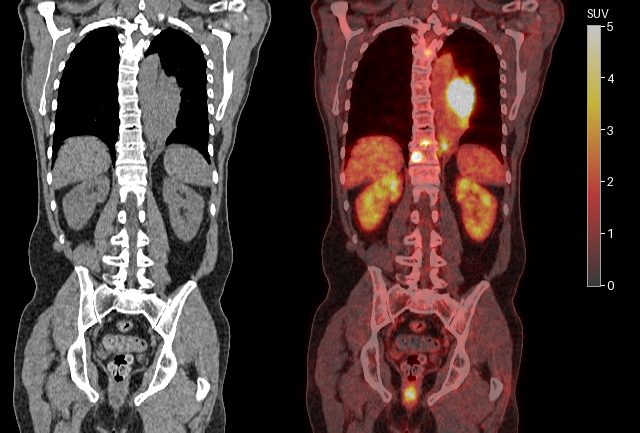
PET/CT with FDG, coronal view; left: CT; right: fused PET/CT.
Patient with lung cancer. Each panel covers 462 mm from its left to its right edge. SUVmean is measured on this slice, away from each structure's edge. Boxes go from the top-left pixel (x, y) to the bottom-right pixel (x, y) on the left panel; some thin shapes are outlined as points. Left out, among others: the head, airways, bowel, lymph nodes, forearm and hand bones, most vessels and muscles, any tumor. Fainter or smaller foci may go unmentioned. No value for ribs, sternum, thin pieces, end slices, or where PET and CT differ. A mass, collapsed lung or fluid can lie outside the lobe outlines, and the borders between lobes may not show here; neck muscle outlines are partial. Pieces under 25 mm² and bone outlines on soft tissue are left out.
The plane lies in the back part of the trunk.
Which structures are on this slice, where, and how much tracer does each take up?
| Structure | Location | Uptake |
|---|---|---|
| left kidney | (162, 178) to (204, 241) | mean SUV 2.7 |
| right kidney | (62, 174) to (108, 230) | mean SUV 3.0 |
| liver | (52, 137) to (110, 188) | mean SUV 2.2 |
| lower lobe of the left lung | (164, 114) to (209, 162) | mean SUV 0.5 |
| lower lobe of the right lung | (52, 60) to (118, 162) | mean SUV 0.4 |
| upper lobe of the left lung | (146, 28) to (206, 117) | mean SUV 0.5 |
| upper lobe of the right lung | (66, 26) to (118, 65) | mean SUV 0.4 |
| spleen | (163, 144) to (211, 185) | mean SUV 1.9 |
| aorta | (137, 54) to (158, 141) | mean SUV 1.9 |
| left paraspinal muscles | (144, 0) to (165, 21) | mean SUV 1.0 |
| right paraspinal muscles | (117, 0) to (136, 20) | mean SUV 0.8 |
| left gluteus maximus | (191, 418) to (201, 432) and (212, 356) to (216, 370) | - |
| right gluteus maximus | (22, 309) to (49, 428) | mean SUV 0.5 |
| left gluteus medius | (181, 289) to (215, 374) | mean SUV 0.7 |
| right gluteus medius | (50, 272) to (77, 333) | mean SUV 0.5 |
| left gluteus minimus | (178, 351) to (186, 359) | - |
| left psoas muscle | (148, 195) to (166, 280) | mean SUV 0.6 |
| left iliacus muscle | (170, 291) to (176, 297) | - |
| right psoas muscle | (97, 189) to (116, 243) | - |
| left pelvic bone | outline (188, 281) (195, 281) (196, 286) (185, 298) (171, 341) (171, 351) (176, 360) (176, 370) (166, 385) (145, 396) (140, 401) (140, 404) (136, 406) (134, 397) (137, 394) (148, 391) (148, 386) (155, 376) (157, 362) (164, 346) (164, 337) (158, 333) (155, 326) (166, 310) (167, 304) (170, 306) (173, 303) | mean SUV 1.0 |
| right pelvic bone | (67, 266) to (97, 402) | mean SUV 0.9 |
| sacrum | (92, 285) to (165, 325) | mean SUV 1.1 |
| left clavicle | (210, 0) to (226, 10) | mean SUV 0.8 |
| left femur | (196, 377) to (209, 400) | - |
| left humerus | (244, 15) to (246, 18) | - |
| left scapula | outline (225, 24) (228, 26) (230, 38) (224, 59) (226, 70) (232, 73) (231, 91) (220, 119) (216, 119) (215, 114) (224, 93) (224, 51) (222, 39) (212, 33) (210, 26) (221, 30) and (228, 0) to (243, 12) | mean SUV 0.7 |
| right scapula | outline (40, 2) (52, 2) (53, 4) (52, 21) (57, 30) (64, 30) (65, 28) (70, 28) (67, 33) (64, 33) (63, 35) (59, 36) (56, 39) (53, 45) (53, 50) (51, 52) (51, 59) (48, 69) (48, 76) (44, 86) (44, 113) (41, 113) (39, 110) (39, 107) (40, 106) (40, 99) (43, 93) (43, 86) (45, 83) (46, 75) (48, 72) (48, 66) (49, 65) (51, 51) (53, 48) (53, 39) (48, 31) (45, 17) (38, 10) (38, 4) | mean SUV 1.1 |
| vertebrae (parts of 17 levels) | (139, 0) to (143, 8) and (134, 13) to (147, 25) and (158, 13) to (163, 20) and (117, 17) to (136, 33) and (141, 26) to (151, 33) and (122, 34) to (142, 55) and (119, 52) to (138, 68) and (118, 69) to (136, 83) and (118, 84) to (136, 98) and (119, 99) to (140, 113) and (119, 114) to (140, 126) and (116, 129) to (143, 145) and (116, 146) to (144, 162) and (116, 165) to (146, 183) and (120, 186) to (145, 205) and (118, 210) to (124, 222) and (138, 210) to (144, 220) and (111, 229) to (126, 245) and (137, 231) to (147, 245) and (103, 249) to (127, 265) and (137, 251) to (151, 265) and (103, 268) to (124, 282) and (138, 270) to (152, 288) and (129, 289) to (135, 290) | mean SUV 1.5 outside the focus |
| right ribs | outline (105, 19) (114, 19) (116, 23) (115, 25) (98, 25) (97, 27) (93, 27) (79, 35) (81, 30) (88, 24) (101, 22) and (118, 34) to (124, 42) and (67, 43) to (74, 51) and (119, 47) to (121, 53) and (59, 62) to (63, 70) and (54, 81) to (58, 89) and (52, 99) to (56, 110) and (49, 124) to (53, 134) and (48, 146) to (51, 158) and (46, 172) to (50, 183) and (50, 201) to (54, 209) and (60, 236) to (63, 241) | - |
| left ribs | (168, 17) to (191, 33) and (152, 28) to (158, 35) and (144, 39) to (148, 48) and (202, 45) to (207, 53) and (207, 60) to (212, 68) and (207, 75) to (212, 83) and (207, 90) to (212, 98) and (208, 105) to (212, 113) and (209, 126) to (213, 134) and (208, 144) to (212, 155) and (213, 171) to (217, 183) and (211, 204) to (214, 215) | - |
On PET there is increased uptake at (191, 199) to (193, 203), in or next to the left kidney (SUV up to 4.4 here). Increased uptake in or close to the right kidney lies at (91, 180) to (94, 181) and (97, 180) to (102, 188); highest among them: SUV up to 4.9 here.
Increased uptake in the chest, left of the midline, next to the aorta and the upper lobe of the left lung covers (153, 77) to (182, 125) (peak above the display maximum of SUV 5). Focal uptake in the spine, at (119, 152) to (127, 160): peak above the display maximum of SUV 5. Focal uptake in the lower chest or upper abdomen, left of the midline, next to the aorta, at (148, 142) to (153, 149): peak above the display maximum of SUV 5.
There is also increased uptake at (112, 390) to (120, 398) (peak above the display maximum of SUV 5), outside the named organs.